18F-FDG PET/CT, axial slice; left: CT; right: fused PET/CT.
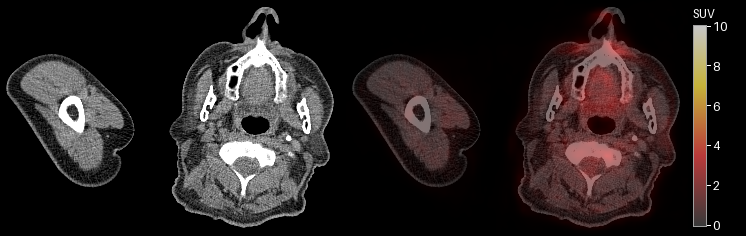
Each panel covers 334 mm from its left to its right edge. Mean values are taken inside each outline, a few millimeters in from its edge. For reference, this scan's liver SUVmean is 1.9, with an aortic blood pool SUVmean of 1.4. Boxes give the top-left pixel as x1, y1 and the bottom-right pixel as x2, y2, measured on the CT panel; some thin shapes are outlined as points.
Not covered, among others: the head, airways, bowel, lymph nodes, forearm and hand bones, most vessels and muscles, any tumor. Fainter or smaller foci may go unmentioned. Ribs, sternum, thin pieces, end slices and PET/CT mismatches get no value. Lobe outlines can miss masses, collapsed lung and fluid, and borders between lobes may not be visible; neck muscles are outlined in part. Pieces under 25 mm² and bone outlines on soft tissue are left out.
Level of the upper cervical spine.
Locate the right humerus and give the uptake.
At x1=59 y1=95 x2=84 y2=133; SUVmean 0.5.
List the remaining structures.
Cervical vertebrae (parts of two levels): x1=219 y1=143 x2=234 y2=157 and x1=224 y1=143 x2=266 y2=165 and x1=266 y1=150 x2=274 y2=165 and x1=236 y1=173 x2=252 y2=196
Focal uptake at the level of the upper neck, over 4 cm in front of the spine, at x1=263 y1=43 x2=278 y2=53: peak SUV 3.1 in this picture.